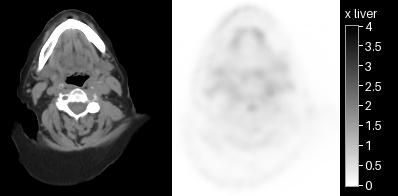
[18F]FDG PET/CT, axial slice; CT on the left, PET in inverted gray scale on the right.
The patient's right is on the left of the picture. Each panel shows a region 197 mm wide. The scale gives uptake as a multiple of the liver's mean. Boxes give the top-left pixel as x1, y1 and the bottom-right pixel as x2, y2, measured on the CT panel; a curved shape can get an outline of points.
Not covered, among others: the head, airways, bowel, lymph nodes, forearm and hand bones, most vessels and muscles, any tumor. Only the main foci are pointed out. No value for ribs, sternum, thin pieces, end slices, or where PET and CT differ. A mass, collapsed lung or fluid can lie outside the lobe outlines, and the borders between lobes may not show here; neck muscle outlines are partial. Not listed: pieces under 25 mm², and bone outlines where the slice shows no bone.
Level of the middle cervical spine.
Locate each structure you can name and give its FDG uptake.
Cervical vertebrae (parts of two levels): outline 77,88 84,92 86,99 68,101 67,107 75,115 83,113 88,106 93,106 97,110 89,111 76,119 60,109 57,103 60,94 65,95 and x1=88 y1=103 x2=98 y2=109